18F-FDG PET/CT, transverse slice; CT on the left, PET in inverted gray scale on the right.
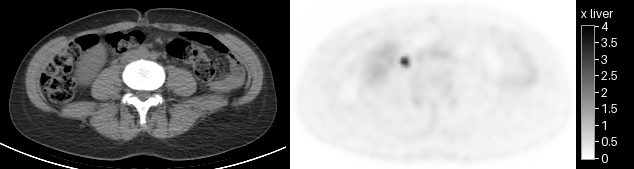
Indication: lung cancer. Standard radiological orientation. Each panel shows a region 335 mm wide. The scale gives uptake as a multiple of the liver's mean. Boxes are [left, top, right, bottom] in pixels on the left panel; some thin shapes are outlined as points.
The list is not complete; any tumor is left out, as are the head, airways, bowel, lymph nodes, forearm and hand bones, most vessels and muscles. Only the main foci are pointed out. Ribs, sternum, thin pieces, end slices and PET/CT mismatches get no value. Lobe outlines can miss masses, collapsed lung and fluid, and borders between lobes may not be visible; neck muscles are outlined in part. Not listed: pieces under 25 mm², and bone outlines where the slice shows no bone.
The slice passes through the abdomen.
The right kidney is at [79, 63, 91, 80]. The left common iliac artery is at [150, 52, 157, 58]. The right common iliac artery is at [138, 46, 147, 53]. The left common iliac vein is at [140, 54, 149, 57]. The left deep back muscles are at [148, 106, 196, 138], mean uptake 0.3 times the liver's. Right deep back muscles [92, 106, 138, 139]: mean uptake 0.3 times the liver's. Left psoas, [167, 67, 194, 94], mean uptake 0.3 times the liver's. Right psoas, [91, 65, 120, 98], mean uptake 0.4 times the liver's. Vertebrae (parts of two levels) at [123, 60, 164, 89] and [122, 95, 128, 101] and outline 129,98 135,98 140,102 145,102 150,98 158,99 158,101 147,108 144,122 141,123 140,113 132,103 128,102.
There is increased uptake at [111, 58, 117, 65] (peak uptake 3.2 times the liver's mean).